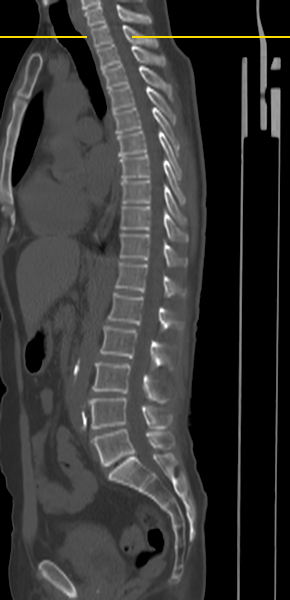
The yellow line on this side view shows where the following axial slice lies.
Level: T2.
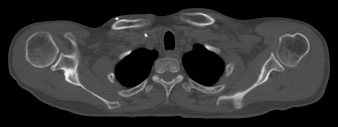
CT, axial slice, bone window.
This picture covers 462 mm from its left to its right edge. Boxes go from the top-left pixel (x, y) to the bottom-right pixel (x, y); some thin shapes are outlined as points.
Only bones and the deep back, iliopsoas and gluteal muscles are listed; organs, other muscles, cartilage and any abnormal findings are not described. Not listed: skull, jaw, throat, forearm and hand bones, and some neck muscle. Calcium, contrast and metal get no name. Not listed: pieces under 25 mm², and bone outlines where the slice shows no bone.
| Structure | Location |
|---|---|
| T2 | (155, 57) to (179, 73) and outline (181, 76) (182, 79) (173, 84) (168, 96) (165, 87) (160, 82) (152, 79) (152, 77) (157, 77) (165, 81) (170, 81) |
| part of T3 | (182, 82) to (190, 90) and (146, 84) to (151, 91) |
| left rib 1 | (205, 45) to (219, 53) |
| left rib 2 | (226, 64) to (233, 76) |
| left rib 3 | (188, 80) to (224, 93) |
| right rib 1 | (120, 50) to (131, 58) |
| right rib 2 | (108, 74) to (114, 82) |
| right rib 3 | outline (145, 80) (147, 80) (144, 88) (131, 94) (130, 96) (122, 96) (118, 92) (131, 89) |
| left clavicle | (182, 13) to (214, 26) |
| right clavicle | (111, 18) to (146, 29) |
| left humerus | (275, 33) to (309, 67) |
| right humerus | (25, 31) to (59, 67) |
| left scapula | outline (272, 52) (284, 66) (283, 70) (271, 71) (265, 82) (244, 96) (240, 107) (235, 107) (234, 103) (228, 99) (217, 103) (221, 94) (231, 94) (249, 87) (255, 81) (261, 65) |
| right scapula | outline (66, 33) (72, 34) (75, 39) (79, 54) (80, 82) (97, 95) (109, 101) (117, 101) (118, 106) (108, 107) (81, 87) (67, 82) (62, 70) (51, 70) (50, 67) (59, 53) (68, 53) (73, 49) (70, 40) (64, 35) |
| left paraspinal muscles | (171, 87) to (190, 103) |
| right paraspinal muscles | (145, 86) to (164, 102) |